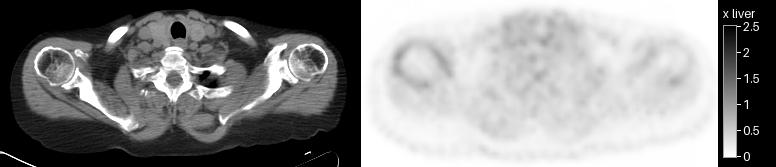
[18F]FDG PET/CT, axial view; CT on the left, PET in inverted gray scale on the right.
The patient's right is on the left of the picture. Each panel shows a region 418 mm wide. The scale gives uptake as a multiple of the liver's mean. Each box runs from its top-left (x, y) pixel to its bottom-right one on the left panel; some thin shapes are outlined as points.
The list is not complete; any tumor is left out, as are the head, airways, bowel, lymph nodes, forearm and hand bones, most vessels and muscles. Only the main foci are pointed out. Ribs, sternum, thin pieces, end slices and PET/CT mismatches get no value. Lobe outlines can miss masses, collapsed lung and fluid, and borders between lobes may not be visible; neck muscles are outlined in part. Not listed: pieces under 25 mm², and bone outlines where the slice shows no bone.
Level of the thoracic inlet.
[{"structure": "upper lobe of the left lung", "location": "(202, 72) to (208, 77)"}, {"structure": "left lobe of the thyroid", "location": "(188, 26) to (196, 38)"}, {"structure": "right lobe of the thyroid", "location": "(156, 26) to (168, 45)"}, {"structure": "left paraspinal muscles", "location": "(177, 94) to (199, 119)", "uptake": "about 0.4 x liver"}, {"structure": "right paraspinal muscles", "location": "(149, 89) to (167, 117)", "uptake": "about 0.4 x liver"}, {"structure": "left clavicle", "location": "(227, 23) to (250, 38)"}, {"structure": "right clavicle", "location": "(108, 28) to (126, 44)"}, {"structure": "left humerus", "location": "(288, 44) to (327, 80)", "uptake": "about 0.3 x liver"}, {"structure": "right humerus", "location": "(35, 46) to (74, 85)", "uptake": "about 0.3 x liver"}, {"structure": "left scapula", "location": "outline (280, 45) (285, 46) (279, 52) (279, 57) (287, 61) (297, 80) (290, 82) (283, 79) (279, 88) (268, 97) (249, 108) (236, 111) (224, 122) (221, 121) (220, 115) (228, 115) (263, 92) (267, 77) (265, 61) (269, 53)", "uptake": "about 0.4 x liver"}, {"structure": "right scapula", "location": "outline (76, 68) (90, 78) (94, 90) (110, 110) (120, 116) (132, 115) (135, 122) (132, 124) (136, 124) (136, 127) (129, 129) (120, 126) (81, 99) (77, 87) (64, 87) (62, 85) (73, 75) and (74, 50) to (83, 57)", "uptake": "about 0.4 x liver"}, {"structure": "vertebrae (parts of four levels)", "location": "(166, 47) to (179, 50) and (161, 51) to (186, 68) and (142, 67) to (191, 101) and (189, 90) to (201, 99) and (145, 91) to (152, 96)", "uptake": "about 0.7 x liver"}, {"structure": "right rib", "location": "(133, 68) to (157, 77)"}, {"structure": "left ribs", "location": "(190, 65) to (223, 74) and (196, 84) to (230, 97)"}]